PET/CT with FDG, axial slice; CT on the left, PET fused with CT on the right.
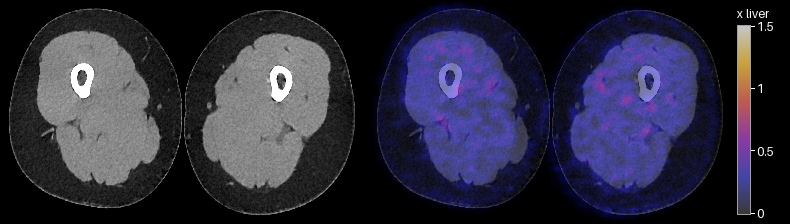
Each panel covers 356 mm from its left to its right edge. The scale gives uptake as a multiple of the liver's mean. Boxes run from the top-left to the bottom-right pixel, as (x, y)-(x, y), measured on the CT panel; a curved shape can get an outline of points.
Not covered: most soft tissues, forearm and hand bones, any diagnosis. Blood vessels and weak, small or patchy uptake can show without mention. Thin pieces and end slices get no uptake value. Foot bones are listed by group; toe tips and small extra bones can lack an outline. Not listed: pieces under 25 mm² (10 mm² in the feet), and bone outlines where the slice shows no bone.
Thighs.
Outlined structures:
Left femur: (270, 63)-(292, 101); mean uptake 0.2 times the liver's
Right femur: (71, 62)-(94, 98); mean uptake 0.2 times the liver's